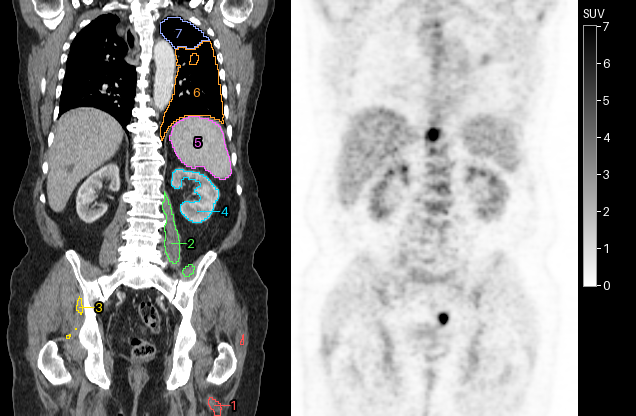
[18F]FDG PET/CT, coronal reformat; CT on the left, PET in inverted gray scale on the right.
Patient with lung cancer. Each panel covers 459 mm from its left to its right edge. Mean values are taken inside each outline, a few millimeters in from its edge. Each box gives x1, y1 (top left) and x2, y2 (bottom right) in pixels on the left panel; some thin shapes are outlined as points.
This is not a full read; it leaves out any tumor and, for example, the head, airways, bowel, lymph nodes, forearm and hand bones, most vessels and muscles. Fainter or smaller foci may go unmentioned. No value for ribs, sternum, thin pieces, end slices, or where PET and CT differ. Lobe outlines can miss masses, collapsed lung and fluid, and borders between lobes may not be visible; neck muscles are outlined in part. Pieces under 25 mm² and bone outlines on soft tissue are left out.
The plane lies in the back part of the trunk.
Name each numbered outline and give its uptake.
1: left gluteus maximus
2: left psoas and iliacus, SUVmean about 0.7
3: right gluteus minimus
4: left kidney, SUVmean about 2.5
5: spleen, SUVmean about 2.0
6: left lower lobe, SUVmean about 0.8
7: left upper lobe, SUVmean about 0.8
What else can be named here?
Right kidney: x1=76 y1=163 x2=119 y2=222; SUVmean about 2.9
Liver: x1=47 y1=107 x2=123 y2=211; SUVmean about 2.2
Right lower lobe: x1=58 y1=66 x2=135 y2=132; SUVmean about 0.6
Right upper lobe: x1=66 y1=13 x2=128 y2=70; SUVmean about 0.6
Aorta: x1=154 y1=41 x2=174 y2=110; SUVmean about 1.6
Right gluteus maximus: x1=30 y1=313 x2=37 y2=329
Left gluteus medius: x1=199 y1=260 x2=241 y2=340; SUVmean about 0.7
Right gluteus medius: x1=32 y1=257 x2=76 y2=344; SUVmean about 0.9
Right psoas: x1=101 y1=199 x2=126 y2=263; SUVmean about 1.3
Right iliopsoas: x1=82 y1=259 x2=100 y2=278; SUVmean about 1.0
Left ilium and ischium: outline 207,251 213,251 215,258 204,270 191,296 189,325 194,334 194,340 187,350 187,357 190,360 189,374 185,383 178,385 174,389 168,389 167,380 174,366 174,345 183,319 181,311 172,303 172,300 175,297 180,279 181,281 189,281 193,278 200,260; SUVmean about 1.7
Right hip bone: outline 68,249 73,249 76,253 82,276 88,281 95,279 98,283 98,288 103,298 93,318 100,335 103,370 109,380 106,389 91,381 85,372 84,360 88,352 80,342 80,330 86,318 84,296 73,266 66,258; SUVmean about 1.7
Sacrum: x1=99 y1=264 x2=176 y2=301; SUVmean about 2.0
Left clavicle: x1=190 y1=0 x2=200 y2=6
Right clavicle: x1=83 y1=0 x2=91 y2=3
Left femur: x1=207 y1=343 x2=235 y2=385; SUVmean about 0.8
Right femur: x1=38 y1=341 x2=70 y2=385; SUVmean about 0.7
Left humerus: x1=220 y1=0 x2=252 y2=21; SUVmean about 0.8
Right humerus: x1=32 y1=0 x2=62 y2=18; SUVmean about 0.7
Left scapula: x1=205 y1=0 x2=212 y2=12 and x1=223 y1=19 x2=233 y2=27 and x1=236 y1=84 x2=238 y2=91
Right scapula: outline 62,9 63,14 61,20 57,22 53,29 50,29 44,23 44,19 52,19 53,17 57,17 and x1=72 y1=0 x2=78 y2=8 and x1=41 y1=79 x2=44 y2=91; SUVmean about 1.4
Vertebrae (parts of 17 levels): x1=130 y1=0 x2=166 y2=16 and x1=134 y1=15 x2=153 y2=29 and x1=138 y1=30 x2=152 y2=42 and x1=140 y1=43 x2=152 y2=55 and x1=137 y1=56 x2=150 y2=70 and x1=136 y1=69 x2=147 y2=83 and x1=137 y1=84 x2=148 y2=98 and x1=132 y1=99 x2=153 y2=111 and x1=130 y1=112 x2=156 y2=126 and x1=127 y1=126 x2=160 y2=143 and x1=131 y1=144 x2=162 y2=160 and x1=131 y1=161 x2=162 y2=179 and x1=130 y1=182 x2=162 y2=198 and x1=127 y1=199 x2=161 y2=216 and x1=123 y1=217 x2=165 y2=237 and x1=118 y1=236 x2=159 y2=252 and x1=118 y1=253 x2=164 y2=267; SUVmean about 2.6 outside the focus
Right ribs: x1=104 y1=0 x2=117 y2=8 and x1=80 y1=21 x2=89 y2=27 and x1=69 y1=32 x2=75 y2=38 and x1=64 y1=43 x2=68 y2=50 and x1=61 y1=54 x2=65 y2=63 and x1=58 y1=69 x2=63 y2=80 and x1=56 y1=86 x2=61 y2=98 and x1=54 y1=107 x2=58 y2=119 and x1=49 y1=133 x2=53 y2=145 and x1=43 y1=163 x2=46 y2=173 and x1=40 y1=195 x2=44 y2=201
Left ribs: x1=154 y1=15 x2=157 y2=18 and x1=190 y1=17 x2=199 y2=23 and x1=207 y1=28 x2=212 y2=35 and x1=214 y1=39 x2=218 y2=48 and x1=216 y1=52 x2=221 y2=63 and x1=219 y1=69 x2=223 y2=80 and x1=222 y1=86 x2=226 y2=98 and x1=224 y1=105 x2=227 y2=119 and x1=227 y1=126 x2=231 y2=140 and x1=232 y1=154 x2=234 y2=166 and x1=237 y1=186 x2=240 y2=194
On PET there is increased uptake at x1=179 y1=169 x2=182 y2=173, x1=190 y1=172 x2=192 y2=175 and x1=200 y1=178 x2=203 y2=181, in or next to the left kidney (brightest of these: peak SUV 4.4 in this picture). On PET there is increased uptake at x1=97 y1=171 x2=101 y2=173 and x1=110 y1=165 x2=115 y2=171, in or next to the right kidney (highest among them: peak SUV 5.8 in this picture).
Focal uptake in the spine, at x1=133 y1=127 x2=148 y2=141: peak over SUV 7, where the scale ends. Focal uptake in the left lung field, in or next to the left lower lobe, at x1=193 y1=56 x2=195 y2=61: peak SUV 2.8 in this picture.
There is increased uptake outside the named organs at x1=147 y1=313 x2=156 y2=323 (peak over SUV 7, where the scale ends).